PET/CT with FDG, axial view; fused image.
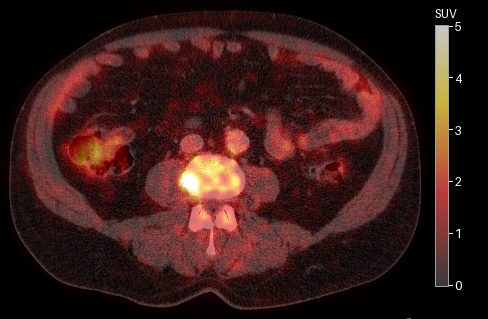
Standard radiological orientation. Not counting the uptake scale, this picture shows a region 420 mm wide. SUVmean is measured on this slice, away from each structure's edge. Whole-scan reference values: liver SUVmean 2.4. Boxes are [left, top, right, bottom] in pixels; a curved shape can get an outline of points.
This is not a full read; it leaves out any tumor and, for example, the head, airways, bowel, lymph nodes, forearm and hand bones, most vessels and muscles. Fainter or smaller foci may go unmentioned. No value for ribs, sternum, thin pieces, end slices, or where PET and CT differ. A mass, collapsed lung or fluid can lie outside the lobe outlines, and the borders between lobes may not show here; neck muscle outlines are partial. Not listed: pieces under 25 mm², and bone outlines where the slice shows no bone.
Abdominal level.
Aorta, [225, 130, 248, 153], SUVmean 1.9, below the liver. Inferior vena cava [181, 134, 203, 152]: SUVmean 1.5, below the liver. The left deep back muscles are at [219, 222, 283, 275], SUVmean 1.0. Right deep back muscles [136, 220, 204, 272]: SUVmean 0.8. Left psoas, [245, 167, 277, 206], SUVmean 1.0. Right psoas [149, 160, 183, 204]: SUVmean 1.0. Vertebrae (parts of two levels), [182, 156, 244, 198] and [190, 206, 201, 229] and [223, 206, 235, 228] and [196, 212, 215, 254] and [216, 212, 229, 228], SUVmean 2.1 away from the focus.
A focus of increased uptake lies in the spine, at [180, 173, 198, 192]; peak above SUV 5, the top of the scale.